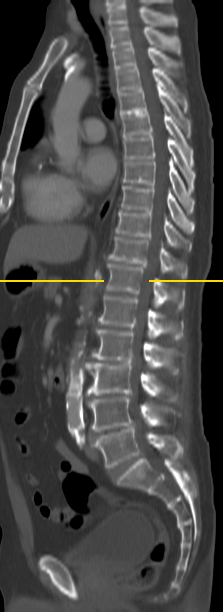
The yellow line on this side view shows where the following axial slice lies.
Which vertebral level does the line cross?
The line runs through the body of T12.
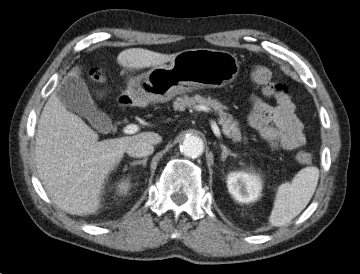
Axial CT, soft-tissue window.
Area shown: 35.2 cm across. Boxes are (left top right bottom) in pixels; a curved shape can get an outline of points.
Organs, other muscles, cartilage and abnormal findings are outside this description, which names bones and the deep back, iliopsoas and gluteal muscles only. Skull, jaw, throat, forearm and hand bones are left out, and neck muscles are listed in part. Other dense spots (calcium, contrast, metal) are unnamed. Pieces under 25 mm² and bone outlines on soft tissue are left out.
On this slice:
- T12: (151 160 202 219)
- Left rib 7: (300 66 315 87)
- Left rib 8: (320 108 329 127)
- Left rib 9: (322 148 329 170)
- Left rib 10: (296 203 315 222)
- Left rib 11: (245 236 269 242)
- Left rib 12: (202 194 211 213)
- Right rib 8: (42 76 55 96)
- Right rib 9: (28 113 35 135)
- Right rib 10: (33 179 49 202)
- Right rib 11: (83 226 107 233)
- Right rib 12: (148 186 156 203)
- Left paraspinal muscles: (183 220 242 253)
- Right paraspinal muscles: (111 214 170 247)